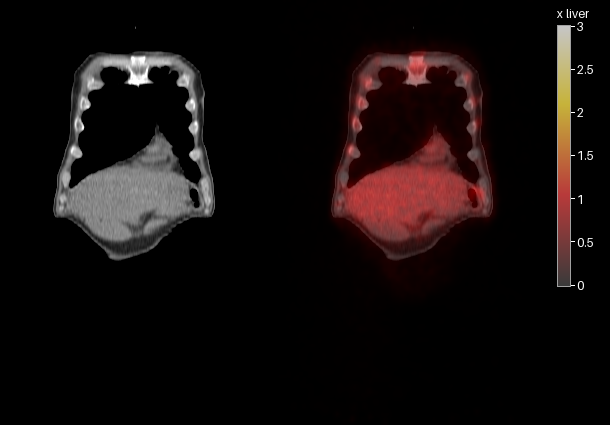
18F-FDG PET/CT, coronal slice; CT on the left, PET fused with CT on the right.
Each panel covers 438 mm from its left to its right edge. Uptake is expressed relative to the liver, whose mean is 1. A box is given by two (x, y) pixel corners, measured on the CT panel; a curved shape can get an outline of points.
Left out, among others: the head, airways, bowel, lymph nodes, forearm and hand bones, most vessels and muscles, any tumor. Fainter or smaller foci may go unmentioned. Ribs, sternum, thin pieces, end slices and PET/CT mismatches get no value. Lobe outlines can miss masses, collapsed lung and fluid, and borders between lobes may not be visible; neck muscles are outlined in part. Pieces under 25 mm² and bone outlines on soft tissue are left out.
The plane lies in the front part of the trunk.
The liver is at (69, 169)-(188, 236), here 0.9 times the whole liver's mean. Right lower lobe: (70, 172)-(88, 183). The right middle lobe is at (72, 112)-(154, 171), mean uptake 0.1 times the liver's. Left upper lobe, (142, 69)-(198, 180), mean uptake 0.1 times the liver's. Right upper lobe (89, 69)-(154, 124): mean uptake 0.2 times the liver's. The right ventricle is at (148, 147)-(159, 158). The sternum is at (129, 56)-(148, 86).